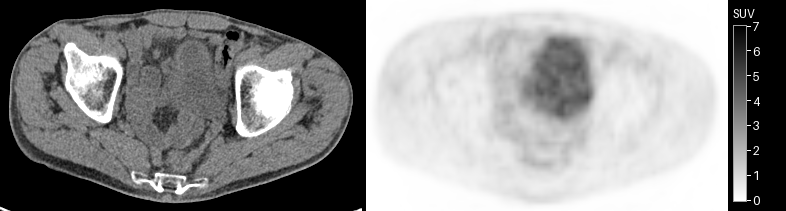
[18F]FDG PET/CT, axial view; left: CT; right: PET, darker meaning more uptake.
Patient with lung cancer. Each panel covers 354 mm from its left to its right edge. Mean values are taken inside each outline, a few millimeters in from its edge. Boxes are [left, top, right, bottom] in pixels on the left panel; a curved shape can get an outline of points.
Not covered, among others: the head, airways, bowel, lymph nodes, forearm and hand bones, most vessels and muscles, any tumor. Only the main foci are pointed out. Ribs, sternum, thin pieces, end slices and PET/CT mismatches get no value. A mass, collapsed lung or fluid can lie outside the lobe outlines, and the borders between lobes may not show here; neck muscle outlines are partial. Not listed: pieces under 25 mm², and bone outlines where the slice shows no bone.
Pelvis.
| Structure | Location | Uptake |
|---|---|---|
| urinary bladder | [169, 41, 217, 108] | peak SUV 4.9 in this picture |
| left external iliac or femoral artery | [248, 44, 264, 57] | - |
| right external iliac or femoral artery | [105, 32, 116, 41] | - |
| left external iliac or femoral vein | [236, 50, 250, 63] | - |
| right external iliac or femoral vein | [114, 42, 125, 55] | - |
| left gluteus maximus | outline 320,138 327,138 324,146 307,157 235,182 219,183 219,176 226,169 262,150 296,139 | SUVmean 0.6 |
| right gluteus maximus | outline 26,121 42,129 81,133 115,155 128,170 130,180 120,180 102,169 40,148 29,138 | SUVmean 0.6 |
| left gluteus medius | [291, 73, 344, 140] | SUVmean 0.7 |
| right gluteus medius | [17, 52, 59, 128] | SUVmean 0.9 |
| left gluteus minimus | outline 309,69 315,70 316,81 312,108 295,125 273,132 299,101 | SUVmean 0.7 |
| right gluteus minimus | outline 46,46 53,47 54,74 81,114 63,109 49,92 39,66 40,55 | SUVmean 0.7 |
| left iliopsoas | [254, 44, 304, 68] | SUVmean 1.1 |
| right iliopsoas | [59, 26, 111, 55] | SUVmean 0.8 |
| left ilium and acetabulum | [236, 64, 293, 137] | SUVmean 0.6 |
| right ilium and acetabulum | [65, 42, 122, 121] | SUVmean 0.7 |
| sacrum | [131, 172, 207, 194] | SUVmean 0.6 |